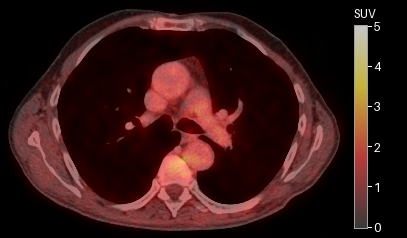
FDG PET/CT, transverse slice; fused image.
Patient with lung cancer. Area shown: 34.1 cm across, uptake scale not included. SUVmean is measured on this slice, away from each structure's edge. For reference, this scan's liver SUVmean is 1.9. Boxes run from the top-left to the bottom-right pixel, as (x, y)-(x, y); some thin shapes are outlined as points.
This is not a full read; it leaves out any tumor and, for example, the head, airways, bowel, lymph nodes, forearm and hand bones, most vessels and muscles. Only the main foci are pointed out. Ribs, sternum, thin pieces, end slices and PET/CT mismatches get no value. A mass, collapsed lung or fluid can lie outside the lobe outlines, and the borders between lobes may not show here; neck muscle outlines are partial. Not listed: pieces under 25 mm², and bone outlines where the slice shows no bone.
The slice passes through the chest.
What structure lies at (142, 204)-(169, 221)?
Right deep back muscles, SUVmean about 0.9.
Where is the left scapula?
At (285, 127)-(322, 180).
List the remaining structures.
Right scapula: outline (33, 132) (38, 134) (39, 143) (48, 164) (63, 181) (77, 188) (78, 195) (62, 183) (46, 165) (40, 150) (28, 142)
Pulmonary artery: (184, 88)-(227, 143); SUVmean about 1.8, similar to the liver
Sternum: (156, 18)-(191, 30)
Left deep back muscles: (179, 207)-(214, 223); SUVmean about 1.1
Aorta: (151, 60)-(189, 96) and (182, 140)-(214, 170); SUVmean about 1.7, similar to the liver
Left lower lobe: (198, 142)-(278, 203); SUVmean about 0.4, well below the liver
Left upper lobe: (179, 30)-(297, 169); SUVmean about 0.4, well below the liver
Vertebrae (parts of two levels): (158, 156)-(190, 184) and (159, 188)-(167, 198) and (179, 190)-(190, 198) and (165, 201)-(184, 215)
Left ribs: (241, 34)-(266, 55) and (295, 85)-(303, 103) and (298, 116)-(304, 135) and (282, 144)-(295, 175) and outline (193, 181) (201, 193) (220, 204) (243, 204) (256, 197) (258, 200) (252, 206) (237, 211) (215, 212) (193, 194) (190, 188)
Right upper lobe: (58, 28)-(187, 189); SUVmean about 0.4, well below the liver
Right lower lobe: outline (168, 133) (178, 133) (178, 143) (161, 157) (143, 195) (119, 203) (94, 190) (126, 179) (131, 162) (152, 150) (162, 134); SUVmean about 0.5, well below the liver
Right ribs: (76, 40)-(98, 66) and (51, 87)-(60, 106) and (53, 119)-(60, 139) and (64, 154)-(83, 187) and outline (154, 180) (158, 184) (158, 189) (146, 203) (137, 208) (128, 207) (127, 209) (122, 209) (119, 207) (143, 197) (150, 190)